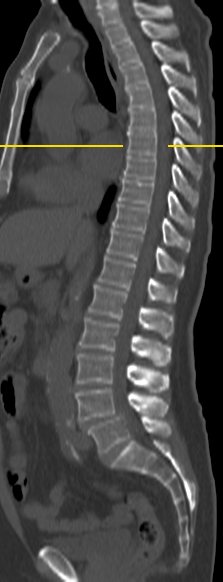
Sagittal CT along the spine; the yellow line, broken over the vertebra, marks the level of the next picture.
The slice is at T7.
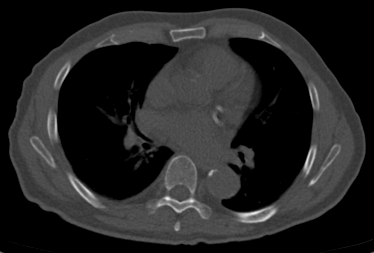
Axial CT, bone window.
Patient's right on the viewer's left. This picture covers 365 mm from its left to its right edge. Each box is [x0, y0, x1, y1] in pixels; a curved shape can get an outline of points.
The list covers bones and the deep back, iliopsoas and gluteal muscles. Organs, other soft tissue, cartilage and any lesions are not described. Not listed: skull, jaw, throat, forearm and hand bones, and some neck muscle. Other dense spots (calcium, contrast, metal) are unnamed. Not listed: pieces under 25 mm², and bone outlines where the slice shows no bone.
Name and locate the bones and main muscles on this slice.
| Structure | Location |
|---|---|
| part of T6 | [175, 221, 179, 229] |
| T7 vertebra | outline 181,155 194,164 192,197 209,207 211,214 208,219 201,217 191,206 180,212 169,205 158,206 154,212 147,209 150,200 159,200 166,195 180,203 192,195 182,183 176,183 168,191 164,185 170,161 |
| left 4th rib | [258, 32, 280, 48] |
| left 5th rib | [309, 84, 319, 111] |
| left 6th rib | [303, 146, 316, 177] |
| left 7th rib | [233, 206, 276, 222] |
| right 4th rib | [95, 35, 117, 46] |
| right 5th rib | [53, 63, 69, 88] |
| right 6th rib | [47, 112, 57, 145] |
| right 7th rib | outline 69,173 88,189 105,208 93,206 87,202 70,182 |
| sternum | [169, 26, 205, 41] |
| left scapula | [309, 145, 340, 184] |
| right scapula | [30, 137, 55, 167] |
| left deep back muscles | [183, 212, 220, 231] |
| right deep back muscles | [132, 209, 172, 228] |